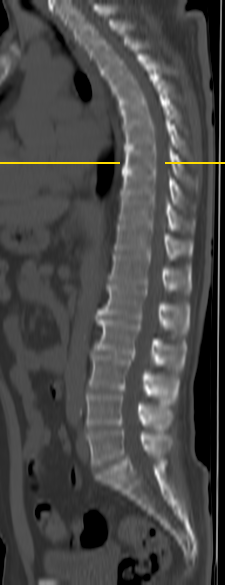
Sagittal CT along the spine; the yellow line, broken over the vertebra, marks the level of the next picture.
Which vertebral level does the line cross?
The line runs through the body of T8.
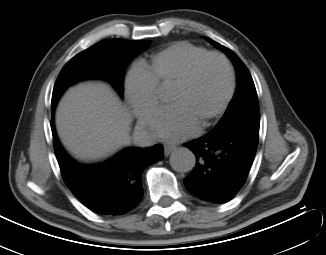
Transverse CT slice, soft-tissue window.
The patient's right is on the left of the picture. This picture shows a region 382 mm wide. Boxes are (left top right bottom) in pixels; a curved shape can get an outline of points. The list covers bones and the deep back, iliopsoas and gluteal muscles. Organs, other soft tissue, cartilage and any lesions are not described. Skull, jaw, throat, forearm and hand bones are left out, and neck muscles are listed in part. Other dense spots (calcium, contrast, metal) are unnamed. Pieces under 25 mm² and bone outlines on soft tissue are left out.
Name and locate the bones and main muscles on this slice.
Part of T7: (165 222 169 230). T8 vertebra at (147 169 178 201) and (147 202 185 217). Left 4th rib: (212 35 232 48). Left 5th rib: (252 73 261 96). Left 6th rib: (259 116 265 140). Left 7th rib: (249 155 260 182). Left 8th rib: (218 197 239 211). The right 4th rib is at (66 47 76 59). Right 5th rib: (45 82 52 106). Right 6th rib: (44 120 51 142). Right 7th rib at (49 155 59 178). The right 8th rib is at outline 70,199 78,202 102,221 89,219 80,212. Sternum at (131 26 160 38). Left scapula: (272 149 298 178). Right scapula at (28 183 42 192). Left deep back muscles at (171 213 208 227). Right deep back muscles: (128 216 163 231).